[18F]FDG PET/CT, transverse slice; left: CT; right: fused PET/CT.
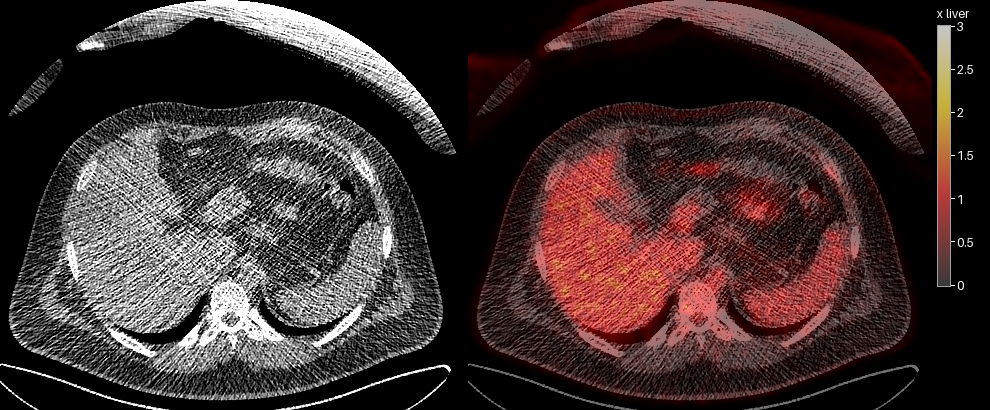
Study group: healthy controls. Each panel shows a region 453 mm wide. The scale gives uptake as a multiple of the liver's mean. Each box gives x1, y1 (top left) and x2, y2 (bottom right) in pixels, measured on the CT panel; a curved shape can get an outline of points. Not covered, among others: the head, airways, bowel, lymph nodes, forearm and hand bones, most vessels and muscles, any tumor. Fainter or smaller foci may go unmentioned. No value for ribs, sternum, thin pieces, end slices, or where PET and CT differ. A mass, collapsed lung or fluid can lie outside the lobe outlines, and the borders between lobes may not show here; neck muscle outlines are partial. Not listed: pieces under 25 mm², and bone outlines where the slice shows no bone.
Lower chest and upper abdomen.
| Structure | Location | Uptake |
|---|---|---|
| liver | x1=72 y1=139 x2=237 y2=330 and x1=193 y1=202 x2=229 y2=230 and x1=185 y1=147 x2=206 y2=156 | mean uptake on this slice 1.0 times the whole liver's mean |
| left lower lobe | outline 262,300 279,320 298,328 324,325 340,319 321,332 288,335 279,332 265,319 261,310 | - |
| right lower lobe | outline 202,296 203,305 194,325 180,338 152,344 125,333 121,328 142,334 160,333 180,323 | - |
| pancreas | x1=251 y1=225 x2=270 y2=238 | - |
| spleen | x1=276 y1=220 x2=381 y2=324 | mean uptake 0.8 times the liver's |
| stomach | x1=211 y1=179 x2=250 y2=216 | mean uptake 0.4 times the liver's |
| aorta | x1=238 y1=265 x2=263 y2=289 | mean uptake 0.9 times the liver's |
| inferior vena cava | x1=195 y1=262 x2=217 y2=279 | mean uptake 0.9 times the liver's |
| portal and splenic vein | x1=173 y1=231 x2=194 y2=242 | - |
| left deep back muscles | x1=238 y1=335 x2=294 y2=365 | mean uptake 0.2 times the liver's |
| right deep back muscles | x1=172 y1=337 x2=229 y2=367 | mean uptake 0.2 times the liver's |
| vertebrae (parts of two levels) | x1=200 y1=281 x2=262 y2=345 and x1=227 y1=335 x2=236 y2=347 | mean uptake 0.9 times the liver's |
| right ribs | x1=78 y1=166 x2=94 y2=188 and x1=67 y1=243 x2=77 y2=279 and x1=179 y1=313 x2=210 y2=346 and outline 110,329 137,341 144,348 154,352 153,356 147,356 140,351 127,347 113,336 | - |
| left ribs | x1=355 y1=161 x2=373 y2=180 and x1=383 y1=228 x2=390 y2=257 and outline 357,308 360,309 359,314 350,325 322,344 312,344 322,340 and outline 251,309 282,337 281,340 272,340 264,336 261,329 249,316 | - |